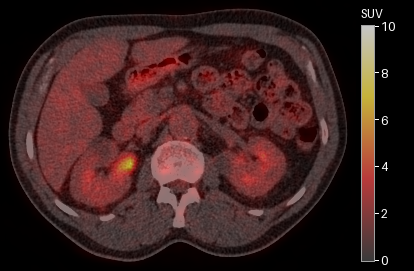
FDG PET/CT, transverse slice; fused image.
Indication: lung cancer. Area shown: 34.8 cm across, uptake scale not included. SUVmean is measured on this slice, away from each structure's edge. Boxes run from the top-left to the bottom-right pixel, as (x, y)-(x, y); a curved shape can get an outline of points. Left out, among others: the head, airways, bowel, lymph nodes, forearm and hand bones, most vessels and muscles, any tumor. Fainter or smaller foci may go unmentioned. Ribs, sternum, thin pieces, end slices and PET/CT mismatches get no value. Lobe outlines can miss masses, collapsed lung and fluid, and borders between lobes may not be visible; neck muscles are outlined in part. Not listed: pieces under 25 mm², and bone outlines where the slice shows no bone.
Abdominal level.
Outlined structures:
- Gallbladder: (80, 83)-(109, 105); SUVmean about 1.3
- Left kidney: (224, 137)-(286, 196); SUVmean about 2.4
- Right kidney: (70, 138)-(130, 205); SUVmean about 2.2
- Liver: (37, 38)-(129, 190) and (131, 37)-(187, 62); SUVmean about 1.8
- Pancreas: (124, 89)-(167, 122); SUVmean about 1.6
- Stomach: (125, 47)-(201, 88); SUVmean about 2.6
- Aorta: (170, 109)-(196, 137); SUVmean about 1.6
- Inferior vena cava: (136, 118)-(156, 136)
- Left deep back muscles: (188, 198)-(256, 242); SUVmean about 0.6
- Right deep back muscles: (94, 203)-(170, 247); SUVmean about 0.6
- Left psoas: (207, 158)-(216, 185)
- Right psoas: (139, 160)-(150, 188)
- Vertebrae (parts of two levels): (151, 141)-(203, 202) and (188, 187)-(199, 202) and (164, 194)-(193, 227); SUVmean about 1.9
- Right ribs: (27, 132)-(32, 156) and (56, 200)-(76, 214) and (100, 214)-(113, 219)
- Left ribs: (321, 118)-(327, 142) and (288, 187)-(304, 203) and (250, 211)-(263, 214)
On PET there is increased uptake at (116, 156)-(134, 172), in or next to the right kidney (peak SUV 7.5 in this picture).